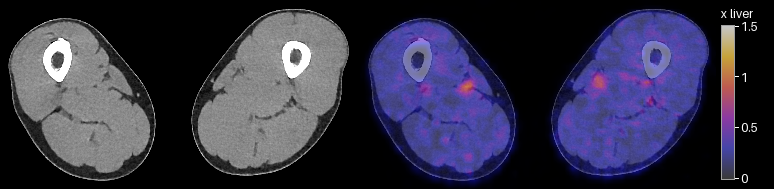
PET/CT with FDG, transverse slice; left: CT; right: fused PET/CT.
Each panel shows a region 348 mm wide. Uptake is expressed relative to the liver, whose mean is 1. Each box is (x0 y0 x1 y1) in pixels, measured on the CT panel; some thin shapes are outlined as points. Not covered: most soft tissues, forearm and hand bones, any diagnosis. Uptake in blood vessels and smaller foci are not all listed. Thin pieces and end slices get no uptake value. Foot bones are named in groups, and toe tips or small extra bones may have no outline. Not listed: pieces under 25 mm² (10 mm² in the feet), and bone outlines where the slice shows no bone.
Thigh level.
On this slice:
Left femur: (281 38 311 76); mean uptake 0.2 times the liver's
Right femur: (43 37 71 80); mean uptake 0.1 times the liver's